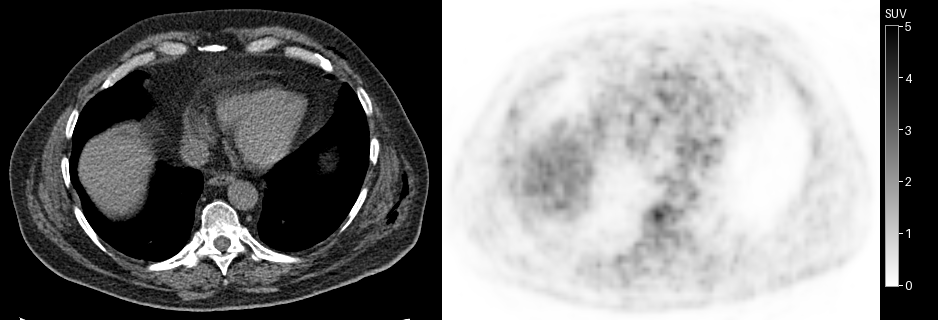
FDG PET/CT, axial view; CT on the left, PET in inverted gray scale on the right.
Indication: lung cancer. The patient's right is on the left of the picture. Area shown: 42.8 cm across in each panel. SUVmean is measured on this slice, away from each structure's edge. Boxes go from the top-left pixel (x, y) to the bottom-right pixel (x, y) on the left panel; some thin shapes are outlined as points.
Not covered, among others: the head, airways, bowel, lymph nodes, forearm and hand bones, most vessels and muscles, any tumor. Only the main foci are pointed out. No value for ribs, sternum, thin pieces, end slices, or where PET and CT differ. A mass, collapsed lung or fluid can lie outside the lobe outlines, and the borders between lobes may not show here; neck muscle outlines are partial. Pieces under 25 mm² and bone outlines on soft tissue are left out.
Level of the lung bases and upper abdomen.
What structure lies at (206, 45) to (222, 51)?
Sternum.
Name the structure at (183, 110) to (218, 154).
Right atrium, SUVmean 1.3, below the liver.
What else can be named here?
Left deep back muscles: (230, 259) to (281, 285); SUVmean 0.8
Left ribs: (357, 89) to (372, 114) and (370, 139) to (376, 163) and (340, 190) to (366, 231) and outline (244, 229) (264, 248) (292, 260) (259, 258) (242, 240) (241, 234)
Right ventricle: (216, 86) to (286, 129); SUVmean 1.4, below the liver
Left upper lobe: (333, 84) to (364, 117)
Left ventricle: (243, 107) to (293, 154); SUVmean 1.7, similar to the liver
Myocardium: (233, 93) to (307, 168); SUVmean 1.2, below the liver
Right ribs: (102, 79) to (112, 88) and (66, 112) to (76, 138) and (62, 158) to (69, 186) and (76, 209) to (105, 251) and outline (198, 233) (201, 242) (184, 264) (170, 268) (151, 268) (177, 255)
Inferior vena cava: (180, 142) to (209, 166)
Right middle lobe: (73, 72) to (150, 141); SUVmean 0.3, well below the liver
Liver: (79, 126) to (150, 214); SUVmean 2.0
Left lower lobe: (257, 115) to (369, 251); SUVmean 0.2, well below the liver
Right lower lobe: (70, 141) to (202, 260); SUVmean 0.4, well below the liver
Vertebrae (parts of two levels): (197, 201) to (242, 254) and (210, 253) to (236, 274) and (190, 256) to (196, 265); SUVmean 2.2
Right deep back muscles: (167, 263) to (218, 289); SUVmean 1.0
Aorta: (228, 181) to (258, 209); SUVmean 1.5, below the liver